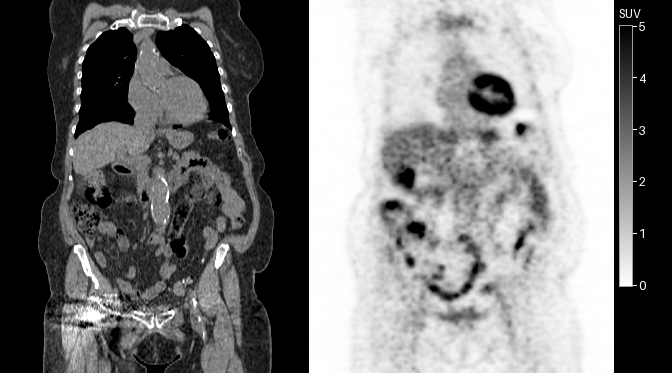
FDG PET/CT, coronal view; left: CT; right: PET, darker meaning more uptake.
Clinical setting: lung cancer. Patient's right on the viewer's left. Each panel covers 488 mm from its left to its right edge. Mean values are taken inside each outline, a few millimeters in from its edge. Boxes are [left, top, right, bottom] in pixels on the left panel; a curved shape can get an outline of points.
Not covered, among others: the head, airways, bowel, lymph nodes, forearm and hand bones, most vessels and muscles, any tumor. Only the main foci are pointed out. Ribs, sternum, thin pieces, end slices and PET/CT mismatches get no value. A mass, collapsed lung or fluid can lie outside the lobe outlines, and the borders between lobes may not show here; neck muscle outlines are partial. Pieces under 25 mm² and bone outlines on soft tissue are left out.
The plane lies in the middle of the trunk.
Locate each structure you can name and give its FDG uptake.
[{"structure": "urinary bladder", "location": "[139, 306, 167, 312]", "uptake": "peak SUV 3.4 in this picture"}, {"structure": "liver", "location": "[73, 122, 155, 175] and [162, 129, 171, 132]", "uptake": "SUVmean 2.7"}, {"structure": "left lower lobe", "location": "[209, 112, 230, 128] and [174, 126, 180, 128]"}, {"structure": "right lower lobe", "location": "[75, 94, 133, 136]", "uptake": "SUVmean 0.6, well below the liver"}, {"structure": "right middle lobe", "location": "[80, 67, 132, 100]", "uptake": "SUVmean 0.6, well below the liver"}, {"structure": "left upper lobe", "location": "[155, 24, 227, 113]", "uptake": "SUVmean 0.6, well below the liver"}, {"structure": "right upper lobe", "location": "[82, 28, 135, 70]", "uptake": "SUVmean 0.5, well below the liver"}, {"structure": "pancreas", "location": "[135, 161, 149, 183] and [172, 154, 178, 158]", "uptake": "SUVmean 2.5, similar to the liver"}, {"structure": "stomach", "location": "[166, 131, 193, 149]", "uptake": "SUVmean 3.1, similar to the liver"}, {"structure": "myocardium", "location": "outline 174,75 185,75 196,81 206,97 206,111 203,117 194,123 172,121 161,108 158,94 163,97 168,108 181,118 192,118 202,108 200,96 190,81 177,80 171,83 166,81 167,77 173,77", "uptake": "SUVmean 3.6, above the liver"}, {"structure": "right atrium", "location": "[127, 75, 159, 119]", "uptake": "SUVmean 1.9, below the liver"}, {"structure": "left ventricle", "location": "[157, 81, 201, 117]", "uptake": "SUVmean 4.6, above the liver"}, {"structure": "aorta", "location": "[151, 169, 168, 224] and [136, 39, 159, 85]", "uptake": "SUVmean 2.0, below the liver"}, {"structure": "left external iliac or femoral artery", "location": "[190, 291, 201, 320]"}, {"structure": "right external iliac or femoral artery", "location": "[113, 287, 117, 295]"}, {"structure": "left femoral vein", "location": "[189, 300, 197, 321]", "uptake": "SUVmean 1.5, below the liver"}, {"structure": "right external iliac or femoral vein", "location": "[113, 294, 119, 308]"}, {"structure": "inferior vena cava", "location": "[134, 112, 152, 134]", "uptake": "SUVmean 1.9, below the liver"}, {"structure": "portal and splenic vein", "location": "[117, 148, 149, 164] and [167, 152, 171, 155]", "uptake": "SUVmean 2.8, similar to the liver"}, {"structure": "pulmonary artery", "location": "[155, 58, 168, 74]", "uptake": "SUVmean 1.8, below the liver"}, {"structure": "right gluteus medius", "location": "[65, 268, 72, 288]"}, {"structure": "left gluteus minimus", "location": "[223, 259, 225, 263]"}, {"structure": "right gluteus minimus", "location": "[73, 259, 85, 286]"}, {"structure": "left iliopsoas", "location": "[197, 253, 218, 316]", "uptake": "SUVmean 1.1"}, {"structure": "right iliopsoas", "location": "[90, 264, 111, 299]", "uptake": "SUVmean 1.1"}, {"structure": "left pubic bone", "location": "[155, 309, 173, 329]", "uptake": "SUVmean 2.6"}, {"structure": "left ilium", "location": "[216, 244, 227, 267]", "uptake": "SUVmean 2.4"}, {"structure": "right ilium", "location": "outline 76,244 80,244 84,249 89,264 89,271 96,283 96,288 92,277 86,275 78,255 73,250 73,246", "uptake": "SUVmean 2.1"}, {"structure": "right pubic bone", "location": "[129, 311, 152, 329]", "uptake": "SUVmean 2.9"}, {"structure": "right hip bone", "location": "[94, 298, 114, 318]"}, {"structure": "right clavicle", "location": "[131, 11, 135, 18]"}, {"structure": "sternum", "location": "[134, 13, 168, 27]"}, {"structure": "right ribs", "location": "[111, 21, 120, 29] and [96, 32, 101, 36] and [83, 45, 88, 50] and [78, 56, 83, 63] and [78, 71, 81, 78] and [76, 88, 80, 95] and [76, 105, 79, 111] and [72, 126, 75, 132] and [70, 150, 72, 155] and [69, 176, 71, 179]"}, {"structure": "left ribs", "location": "[194, 28, 199, 33] and [207, 41, 211, 46] and [214, 52, 218, 59] and [218, 67, 221, 74] and [221, 84, 226, 93] and [227, 103, 231, 111] and [232, 129, 234, 136] and [237, 148, 240, 155]"}]
Focal uptake in the lower chest or upper abdomen, left of the midline, at [207, 124, 215, 134]: peak above SUV 5, the top of the scale.
There is also increased uptake at [97, 221, 115, 237], [75, 201, 91, 209], [132, 294, 149, 299], [162, 262, 169, 276] and [206, 236, 213, 248] (highest among them: peak above SUV 5, the top of the scale), outside the named organs. Uptake is also increased at [87, 165, 104, 188] (peak above SUV 5, the top of the scale).